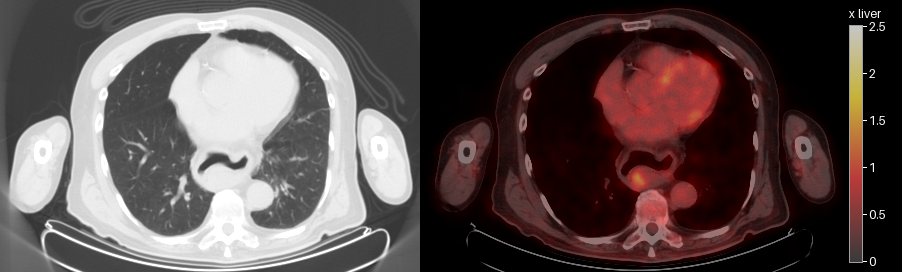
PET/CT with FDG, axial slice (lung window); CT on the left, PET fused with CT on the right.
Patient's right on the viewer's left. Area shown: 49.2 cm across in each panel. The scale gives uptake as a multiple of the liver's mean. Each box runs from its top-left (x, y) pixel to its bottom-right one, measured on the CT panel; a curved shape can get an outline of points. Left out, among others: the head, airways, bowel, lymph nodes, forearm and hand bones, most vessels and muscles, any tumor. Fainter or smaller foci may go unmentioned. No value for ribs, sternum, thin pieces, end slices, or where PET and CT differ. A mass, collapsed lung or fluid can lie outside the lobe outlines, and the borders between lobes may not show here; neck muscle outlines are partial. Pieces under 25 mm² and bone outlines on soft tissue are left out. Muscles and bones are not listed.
Thoracic level.
Left lower lobe, (251, 136) to (328, 228), mean uptake 0.2 times the liver's. Right lower lobe (102, 110) to (214, 236): mean uptake 0.2 times the liver's. Right middle lobe outline (206, 33) (210, 35) (208, 39) (189, 56) (169, 83) (168, 98) (174, 110) (137, 113) (104, 125) (108, 86) (120, 70) (133, 65) (145, 67) (155, 55) (190, 44): mean uptake 0.1 times the liver's. Left upper lobe, outline (229, 29) (271, 32) (313, 65) (326, 88) (329, 109) (327, 140) (313, 135) (283, 140) (268, 137) (280, 120) (287, 116) (295, 101) (298, 91) (296, 70) (271, 50) (219, 35), mean uptake 0.1 times the liver's. The right upper lobe is at outline (193, 33) (205, 34) (178, 48) (155, 54) (145, 66) (133, 64) (126, 68) (129, 61) (155, 42). Myocardium outline (264, 57) (277, 58) (286, 63) (293, 73) (295, 86) (281, 117) (269, 128) (256, 132) (252, 129) (274, 111) (283, 96) (286, 86) (284, 74) (277, 66) (265, 63) (258, 66) (241, 86) (232, 86) (229, 80) (250, 62): mean uptake 1.0 times the liver's. The left atrium is at (200, 106) to (250, 141), mean uptake 0.7 times the liver's. The right atrium is at (169, 64) to (206, 126), mean uptake 0.6 times the liver's. The left ventricle is at (222, 64) to (285, 128), mean uptake 0.7 times the liver's. The right ventricle is at (210, 45) to (258, 79), mean uptake 0.6 times the liver's. The aorta is at (246, 181) to (272, 208) and (205, 79) to (215, 95), mean uptake 0.7 times the liver's.